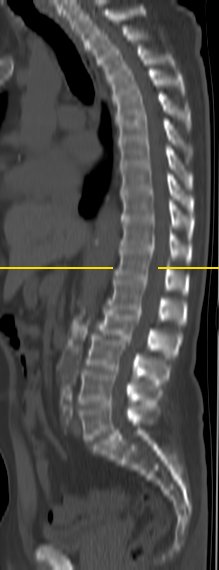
Sagittal CT along the spine; the yellow line, broken over the vertebra, marks the level of the next picture.
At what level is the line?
The line runs through the body of T12.
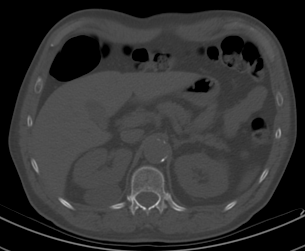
Axial CT, bone window.
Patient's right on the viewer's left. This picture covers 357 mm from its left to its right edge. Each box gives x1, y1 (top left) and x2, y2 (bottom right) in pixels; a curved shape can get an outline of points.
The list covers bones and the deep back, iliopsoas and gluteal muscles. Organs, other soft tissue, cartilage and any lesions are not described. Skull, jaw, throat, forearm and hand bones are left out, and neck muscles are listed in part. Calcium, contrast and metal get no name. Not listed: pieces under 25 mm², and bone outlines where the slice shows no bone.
Anatomy:
- T12 vertebra: x1=130 y1=166 x2=166 y2=214
- Left 8th rib: x1=276 y1=97 x2=282 y2=105
- Left 9th rib: x1=275 y1=129 x2=280 y2=138
- Left 10th rib: x1=259 y1=169 x2=268 y2=182
- Left 11th rib: x1=223 y1=201 x2=236 y2=211
- Left 12th rib: x1=166 y1=194 x2=186 y2=210
- Right 8th rib: x1=35 y1=87 x2=40 y2=92
- Right 9th rib: x1=27 y1=116 x2=31 y2=126
- Right 10th rib: x1=31 y1=159 x2=38 y2=172
- Right 11th rib: x1=59 y1=198 x2=73 y2=209
- Right 12th rib: x1=109 y1=203 x2=123 y2=208
- Left deep back muscles: x1=152 y1=212 x2=215 y2=232
- Right deep back muscles: x1=81 y1=212 x2=142 y2=229